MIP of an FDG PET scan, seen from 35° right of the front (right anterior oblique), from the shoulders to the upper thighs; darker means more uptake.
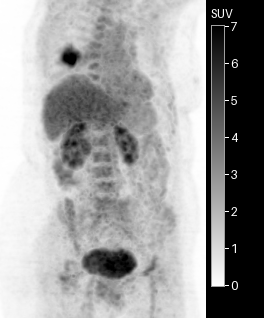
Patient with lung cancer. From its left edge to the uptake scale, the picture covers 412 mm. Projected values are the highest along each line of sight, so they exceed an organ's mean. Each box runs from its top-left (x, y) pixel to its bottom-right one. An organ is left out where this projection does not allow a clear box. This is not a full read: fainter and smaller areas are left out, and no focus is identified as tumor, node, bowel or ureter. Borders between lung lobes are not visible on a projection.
Liver (40, 75) to (134, 146): around SUV 4.2 as projected. The right kidney is at (57, 119) to (92, 174), SUV up to 6.9 here. The left kidney is at (109, 118) to (141, 167), SUV up to 6.6 here. The bladder is at (89, 250) to (137, 278), peak above the display maximum of SUV 7.
There is a focus of increased uptake in the chest, right of the midline (peak above the display maximum of SUV 7), at (60, 49) to (80, 66).